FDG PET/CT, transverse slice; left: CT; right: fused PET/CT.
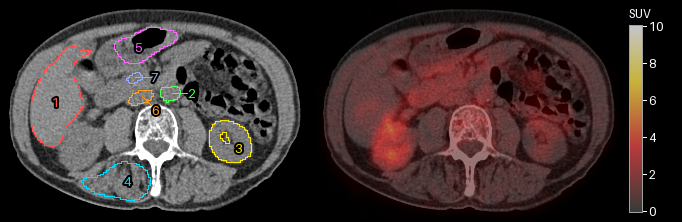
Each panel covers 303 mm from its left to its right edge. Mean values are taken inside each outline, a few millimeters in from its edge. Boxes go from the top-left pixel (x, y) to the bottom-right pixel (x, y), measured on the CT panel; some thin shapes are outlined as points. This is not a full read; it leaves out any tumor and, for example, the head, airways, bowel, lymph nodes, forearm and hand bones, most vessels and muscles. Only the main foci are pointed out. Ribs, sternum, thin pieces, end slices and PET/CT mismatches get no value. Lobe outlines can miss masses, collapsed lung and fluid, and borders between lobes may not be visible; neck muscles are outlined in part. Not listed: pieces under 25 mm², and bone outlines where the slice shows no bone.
Abdomen.
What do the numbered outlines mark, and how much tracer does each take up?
1: liver, SUVmean about 1.1
2: aorta, SUVmean about 2.0
3: left kidney
4: right deep back muscles, SUVmean about 0.7
5: stomach, SUVmean about 0.8
6: inferior vena cava, SUVmean about 1.9
7: pancreas
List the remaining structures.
Gallbladder: (84, 43) to (93, 49)
Right kidney: (58, 123) to (100, 168); SUVmean about 3.3
Left deep back muscles: (163, 163) to (223, 200); SUVmean about 0.8
Left psoas: (180, 109) to (203, 151); SUVmean about 1.1
Right psoas: (103, 109) to (130, 149); SUVmean about 0.8
Vertebra: outline (148, 106) (167, 107) (173, 113) (177, 146) (196, 158) (174, 154) (171, 159) (163, 160) (159, 167) (159, 193) (156, 196) (151, 194) (151, 163) (140, 159) (137, 154) (126, 154) (137, 145) (135, 124) (138, 113); SUVmean about 2.0
On PET there is increased uptake at (71, 120) to (80, 134) and (72, 150) to (81, 158), in or next to the right kidney (brightest of these: peak SUV 4.9 in this picture).